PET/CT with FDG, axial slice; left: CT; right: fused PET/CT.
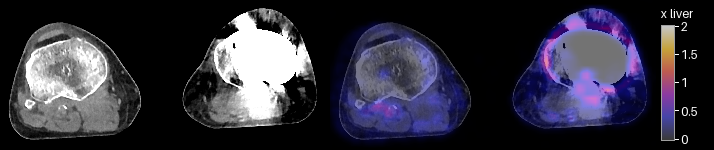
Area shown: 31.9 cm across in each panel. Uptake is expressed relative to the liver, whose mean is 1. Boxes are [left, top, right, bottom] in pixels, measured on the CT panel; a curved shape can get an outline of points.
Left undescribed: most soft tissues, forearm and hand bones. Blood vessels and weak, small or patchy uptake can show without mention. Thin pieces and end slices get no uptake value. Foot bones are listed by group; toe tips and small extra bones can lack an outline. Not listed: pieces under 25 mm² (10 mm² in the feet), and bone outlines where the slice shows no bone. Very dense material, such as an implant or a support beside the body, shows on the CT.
At or near the knees.
Right fibula at [23, 98, 36, 108]. Left tibia [215, 29, 298, 91]: about 0.1 x liver. The right tibia is at [26, 38, 106, 101], about 0.1 x liver.